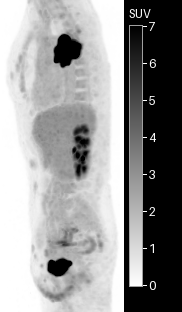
FDG PET of the trunk, maximum intensity projection, lateral view, front of the body on the left, from the shoulders to the upper thighs; darker means more uptake.
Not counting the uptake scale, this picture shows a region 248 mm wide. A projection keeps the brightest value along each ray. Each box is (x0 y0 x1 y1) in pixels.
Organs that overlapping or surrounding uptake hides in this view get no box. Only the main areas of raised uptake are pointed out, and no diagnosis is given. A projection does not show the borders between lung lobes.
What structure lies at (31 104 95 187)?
Liver, around SUV 2.8 as projected.
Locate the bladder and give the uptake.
At (45 256 73 277); peak above the display maximum of SUV 7.
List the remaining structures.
Kidney region: (68 115 92 183); peak above the display maximum of SUV 7
Increased uptake at the level of the chest covers (52 33 82 68) (peak above the display maximum of SUV 7).
Further increased uptake at (60 242 70 246) and (57 240 67 243) (highest among them: SUV up to 5.6 here) lies outside the named organs, though on this projection it may overlap them.